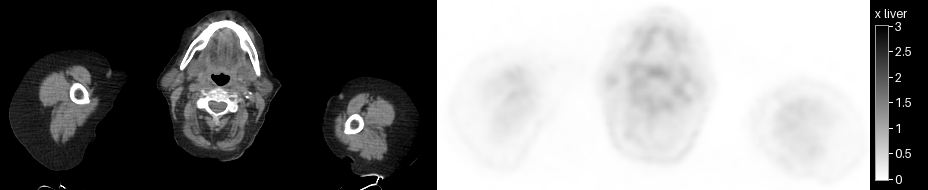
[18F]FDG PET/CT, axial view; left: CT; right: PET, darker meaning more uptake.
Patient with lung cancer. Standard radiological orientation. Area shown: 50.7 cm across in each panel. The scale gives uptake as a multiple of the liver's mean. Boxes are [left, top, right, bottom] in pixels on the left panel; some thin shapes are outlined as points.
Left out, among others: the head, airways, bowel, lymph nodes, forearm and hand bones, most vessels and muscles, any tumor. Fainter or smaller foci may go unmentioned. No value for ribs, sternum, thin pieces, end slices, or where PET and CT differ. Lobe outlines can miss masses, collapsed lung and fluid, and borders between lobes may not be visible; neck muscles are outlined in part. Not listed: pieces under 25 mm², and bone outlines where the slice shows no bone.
Level of the upper cervical spine.
Left humerus [345, 113, 364, 133]: mean uptake 0.4 times the liver's. The right humerus is at [69, 82, 88, 103], mean uptake 0.5 times the liver's. Cervical vertebra at [197, 90, 239, 121].